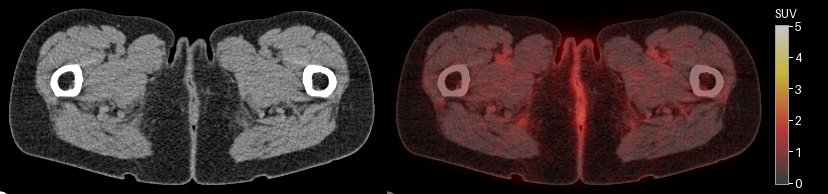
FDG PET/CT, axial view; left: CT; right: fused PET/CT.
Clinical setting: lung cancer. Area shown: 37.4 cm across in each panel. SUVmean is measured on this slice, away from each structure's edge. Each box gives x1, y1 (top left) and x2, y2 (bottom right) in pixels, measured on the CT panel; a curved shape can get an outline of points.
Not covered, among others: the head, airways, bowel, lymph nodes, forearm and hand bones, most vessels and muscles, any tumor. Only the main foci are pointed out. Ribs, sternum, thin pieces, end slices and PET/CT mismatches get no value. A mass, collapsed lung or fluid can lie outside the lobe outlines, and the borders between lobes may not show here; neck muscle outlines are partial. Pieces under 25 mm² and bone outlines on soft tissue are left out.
Level of the upper thighs, below the pelvic bones.
Left gluteus maximus, x1=233 y1=106 x2=332 y2=159, SUVmean 0.5. Right gluteus maximus, x1=53 y1=106 x2=148 y2=156, SUVmean 0.6. Left femur, x1=303 y1=65 x2=336 y2=96, SUVmean 0.6. The right femur is at x1=50 y1=64 x2=82 y2=96, SUVmean 0.6.